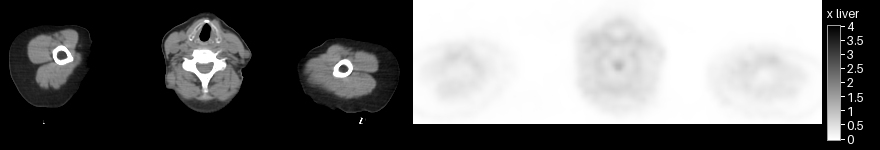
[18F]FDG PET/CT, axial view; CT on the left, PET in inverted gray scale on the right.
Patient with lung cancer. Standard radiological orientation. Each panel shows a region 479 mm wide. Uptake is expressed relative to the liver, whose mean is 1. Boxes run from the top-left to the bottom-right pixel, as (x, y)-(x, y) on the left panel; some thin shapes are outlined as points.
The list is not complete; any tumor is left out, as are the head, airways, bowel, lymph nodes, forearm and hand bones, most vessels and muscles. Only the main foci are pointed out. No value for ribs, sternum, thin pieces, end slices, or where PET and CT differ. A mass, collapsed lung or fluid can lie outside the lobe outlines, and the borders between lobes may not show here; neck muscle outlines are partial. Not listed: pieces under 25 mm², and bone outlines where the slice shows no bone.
The slice passes through the middle of the neck.
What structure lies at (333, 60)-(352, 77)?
Left humerus, mean uptake 0.5 times the liver's.
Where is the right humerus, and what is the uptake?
At (53, 46)-(72, 64); mean uptake 0.4 times the liver's.
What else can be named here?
Cervical vertebra: outline (194, 51) (215, 54) (219, 51) (215, 58) (224, 59) (224, 68) (212, 74) (205, 91) (200, 78) (183, 68) (184, 58) (192, 60)
Right deep back muscles (part): (185, 84)-(193, 90)
Left deep back muscles (part): (212, 85)-(219, 92)